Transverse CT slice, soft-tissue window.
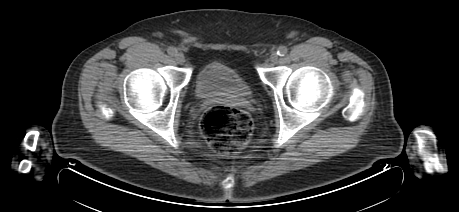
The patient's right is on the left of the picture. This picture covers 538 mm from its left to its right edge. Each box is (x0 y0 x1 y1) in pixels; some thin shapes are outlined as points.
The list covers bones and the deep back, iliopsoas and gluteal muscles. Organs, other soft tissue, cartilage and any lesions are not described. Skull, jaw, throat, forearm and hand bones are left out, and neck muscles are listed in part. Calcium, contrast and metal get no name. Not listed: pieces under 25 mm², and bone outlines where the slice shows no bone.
Pelvic level.
[{"structure": "left pelvic bone around the acetabulum", "location": "outline 275,67 291,70 281,88 284,102 290,107 294,105 316,110 318,113 312,121 278,146 276,142 280,117 276,100 272,88 262,80 258,71 258,68"}, {"structure": "right pelvic bone around the acetabulum", "location": "outline 166,66 191,70 187,82 179,90 173,112 175,146 132,113 134,109 150,109 168,103 169,91 163,87 157,74 159,68"}, {"structure": "coccyx or lowest sacrum", "location": "(224 176 232 186)"}, {"structure": "left femur", "location": "(286 66 332 113) and (344 89 363 119)"}, {"structure": "right femur", "location": "(123 68 165 113) and (102 108 110 116)"}, {"structure": "left gluteus maximus", "location": "outline 360,123 363,131 353,145 282,174 252,184 246,182 245,174 249,169 275,158 285,150 323,132"}, {"structure": "right gluteus maximus", "location": "outline 88,117 142,134 177,158 205,172 209,180 195,183 182,179 128,153 99,143 87,129"}, {"structure": "right gluteus medius", "location": "(78 72 100 115)"}, {"structure": "right gluteus minimus", "location": "(98 85 112 106)"}, {"structure": "left iliopsoas muscle", "location": "(284 43 325 65)"}, {"structure": "right iliopsoas muscle", "location": "(128 41 168 64)"}]